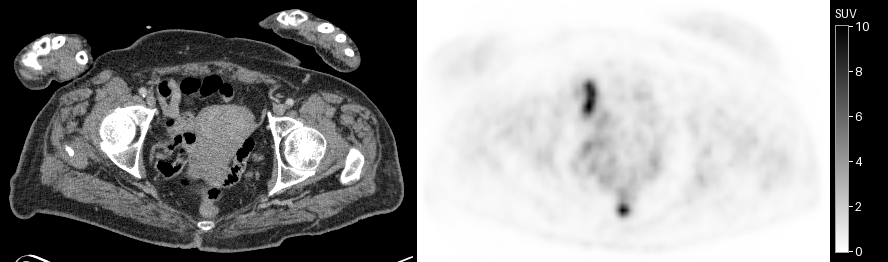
[18F]FDG PET/CT, axial slice; CT on the left, PET in inverted gray scale on the right.
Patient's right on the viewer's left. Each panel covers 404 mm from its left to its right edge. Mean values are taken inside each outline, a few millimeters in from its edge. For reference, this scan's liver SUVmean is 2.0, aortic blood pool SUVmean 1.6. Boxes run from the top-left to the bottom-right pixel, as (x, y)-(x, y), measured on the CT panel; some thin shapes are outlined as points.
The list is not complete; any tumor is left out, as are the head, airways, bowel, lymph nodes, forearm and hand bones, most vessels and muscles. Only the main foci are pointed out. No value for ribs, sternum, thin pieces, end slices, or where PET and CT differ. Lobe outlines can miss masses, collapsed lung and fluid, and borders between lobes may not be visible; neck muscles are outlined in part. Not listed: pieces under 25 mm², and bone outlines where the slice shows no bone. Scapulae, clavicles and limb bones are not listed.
The slice passes through the pelvis.
Anatomy and uptake:
Left iliac or femoral artery: (286, 99)-(294, 107)
Right iliac or femoral artery: (140, 88)-(146, 96)
Left iliac or femoral vein: (274, 103)-(285, 115)
Right iliac or femoral vein: (146, 94)-(154, 107)
Left gluteus maximus: outline (366, 180) (373, 185) (370, 193) (328, 215) (284, 222) (256, 232) (240, 233) (232, 229) (235, 220) (244, 214) (297, 202); SUVmean 0.5
Right gluteus maximus: outline (52, 160) (75, 173) (128, 189) (163, 206) (179, 219) (179, 227) (176, 230) (163, 229) (60, 192) (44, 178) (44, 169); SUVmean 0.5
Right gluteus medius: (52, 111)-(74, 159); SUVmean 0.9
Right gluteus minimus: outline (80, 106) (80, 132) (83, 141) (96, 149) (100, 158) (93, 158) (73, 147) (70, 122)
Left iliopsoas: (297, 97)-(330, 121); SUVmean 0.8
Right iliopsoas: (103, 77)-(139, 104); SUVmean 0.6
Left hip bone: (269, 114)-(314, 193); SUVmean 1.3
Right hip bone: (103, 106)-(154, 176); SUVmean 1.4
Coccyx or lowest sacrum: (198, 222)-(213, 229)
Further areas of uptake in the abdomen or pelvis: (165, 80)-(180, 116), (200, 200)-(212, 216) and (169, 143)-(173, 149); brightest of these: peak above SUV 10, the top of the scale.